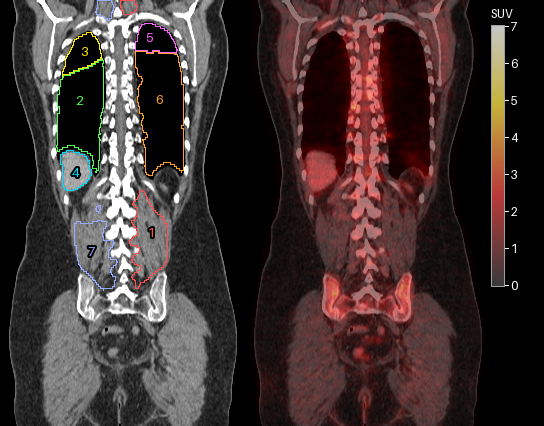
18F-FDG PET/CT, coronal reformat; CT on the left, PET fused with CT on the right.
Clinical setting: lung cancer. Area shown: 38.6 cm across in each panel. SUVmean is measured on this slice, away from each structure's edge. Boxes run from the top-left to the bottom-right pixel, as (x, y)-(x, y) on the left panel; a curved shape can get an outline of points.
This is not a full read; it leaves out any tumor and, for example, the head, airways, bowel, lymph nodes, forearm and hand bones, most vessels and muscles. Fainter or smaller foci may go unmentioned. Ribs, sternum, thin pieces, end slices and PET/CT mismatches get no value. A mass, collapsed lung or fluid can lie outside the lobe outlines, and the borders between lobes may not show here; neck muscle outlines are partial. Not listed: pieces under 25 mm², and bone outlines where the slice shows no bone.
The plane lies in the back part of the trunk.
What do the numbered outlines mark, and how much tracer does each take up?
1: left paraspinal muscles, mean SUV 0.7
2: lower lobe of the right lung, mean SUV 0.5
3: upper lobe of the right lung, mean SUV 0.4
4: liver, mean SUV 2.0
5: upper lobe of the left lung, mean SUV 0.5
6: lower lobe of the left lung, mean SUV 0.5
7: right paraspinal muscles, mean SUV 0.6
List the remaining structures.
Left kidney: (160, 184)-(167, 190)
Left gluteus maximus: (146, 293)-(205, 425); mean SUV 0.7
Right gluteus maximus: (43, 291)-(98, 425); mean SUV 0.7
Left gluteus medius: (168, 287)-(170, 294)
Left iliac bone: (149, 272)-(166, 320); mean SUV 2.5
Right iliac bone: (76, 274)-(92, 318); mean SUV 2.4
Sacrum: (88, 285)-(152, 320); mean SUV 1.7
Left scapula: outline (193, 2) (195, 2) (195, 5) (189, 22) (194, 39) (195, 83) (192, 83) (194, 54) (189, 26) (183, 18) (178, 18) (173, 14) (178, 9) (179, 13) (186, 11); mean SUV 1.0
Right scapula: outline (36, 0) (44, 0) (52, 14) (58, 19) (59, 17) (60, 19) (61, 17) (62, 19) (70, 17) (71, 19) (67, 22) (58, 22) (54, 26) (53, 44) (49, 60) (50, 78) (48, 78) (48, 56) (53, 24); mean SUV 0.7
Vertebrae (parts of 17 levels): (113, 8)-(120, 16) and (119, 13)-(136, 27) and (96, 15)-(116, 29) and (103, 28)-(113, 38) and (123, 28)-(129, 37) and (110, 43)-(113, 52) and (124, 45)-(127, 55) and (109, 60)-(115, 72) and (123, 60)-(128, 72) and (109, 75)-(116, 87) and (120, 75)-(128, 87) and (109, 90)-(116, 102) and (121, 90)-(129, 100) and (111, 105)-(114, 113) and (125, 105)-(128, 112) and (109, 118)-(113, 127) and (126, 118)-(131, 128) and (109, 133)-(115, 145) and (125, 133)-(132, 145) and (124, 146)-(134, 164) and (109, 148)-(116, 162) and (109, 167)-(119, 192) and (123, 167)-(134, 194) and outline (111, 186) (113, 186) (113, 196) (116, 199) (117, 197) (122, 197) (122, 200) (128, 206) (128, 217) (123, 215) (120, 205) (116, 213) (112, 215) (111, 198) (106, 198) (105, 196) (98, 198) (98, 193) (105, 195) (109, 192) and (129, 188)-(134, 198) and (107, 206)-(111, 219) and (130, 208)-(134, 217) and (110, 218)-(130, 237) and (131, 227)-(136, 235) and (106, 231)-(110, 237) and (111, 238)-(130, 256) and (135, 248)-(138, 250) and (118, 257)-(133, 273) and (120, 274)-(127, 282); mean SUV 1.7
Right ribs: (74, 19)-(92, 29) and (93, 30)-(100, 35) and (62, 39)-(69, 48) and (101, 41)-(108, 48) and (104, 54)-(109, 65) and (57, 56)-(63, 65) and (106, 69)-(109, 80) and (54, 71)-(59, 78) and (52, 84)-(56, 93) and (106, 84)-(109, 95) and (106, 99)-(109, 110) and (53, 103)-(56, 113) and (103, 116)-(108, 123) and (53, 126)-(56, 136) and (103, 133)-(106, 140) and (51, 148)-(55, 157) and (102, 154)-(106, 162) and (57, 171)-(59, 179) and (63, 195)-(66, 204)
Left ribs: (138, 13)-(167, 23) and (132, 26)-(137, 31) and (174, 32)-(181, 38) and (128, 41)-(134, 48) and (180, 47)-(184, 53) and (128, 56)-(132, 65) and (182, 62)-(186, 68) and (128, 69)-(131, 80) and (182, 77)-(187, 83) and (128, 84)-(131, 95) and (184, 94)-(188, 104) and (129, 99)-(133, 108) and (132, 114)-(137, 123) and (184, 118)-(188, 128) and (135, 135)-(139, 142) and (185, 141)-(189, 149) and (137, 154)-(142, 162) and (184, 165)-(187, 174) and (174, 193)-(178, 202)